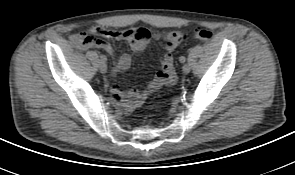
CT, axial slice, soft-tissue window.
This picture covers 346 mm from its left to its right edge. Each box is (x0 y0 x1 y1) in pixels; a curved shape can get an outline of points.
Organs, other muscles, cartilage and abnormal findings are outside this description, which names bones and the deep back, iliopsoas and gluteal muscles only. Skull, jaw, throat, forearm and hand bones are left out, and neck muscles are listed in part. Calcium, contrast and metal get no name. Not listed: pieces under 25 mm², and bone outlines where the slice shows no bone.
Pelvic level.
[{"structure": "left ilium", "location": "outline 225,40 231,41 235,46 233,71 214,99 187,128 185,116 194,101 198,85 219,56"}, {"structure": "right ilium", "location": "outline 46,42 59,48 68,67 91,88 104,118 104,127 99,132 85,120 54,78 47,58"}, {"structure": "sacrum", "location": "outline 102,106 116,124 127,132 136,129 163,129 182,115 185,126 183,136 178,141 164,141 147,150 129,143 118,144 107,134"}, {"structure": "left deep back muscles", "location": "(163 146 170 150)"}, {"structure": "right deep back muscles", "location": "(126 148 135 150)"}, {"structure": "left gluteus maximus", "location": "(184 104 263 146)"}, {"structure": "right gluteus maximus", "location": "outline 32,107 47,109 60,115 80,129 104,138 113,149 108,151 74,143 50,134 31,114"}, {"structure": "left gluteus medius", "location": "(217 42 272 110)"}, {"structure": "right gluteus medius", "location": "outline 23,49 30,53 33,74 49,92 70,106 75,115 50,106 32,105 22,96 16,82 16,58"}, {"structure": "left gluteus minimus", "location": "outline 244,42 251,43 248,67 242,77 225,91 223,88 236,69 239,49"}, {"structure": "right gluteus minimus", "location": "outline 34,45 41,47 47,68 66,97 52,91 35,70"}, {"structure": "left iliopsoas", "location": "(187 25 237 73)"}, {"structure": "right iliopsoas", "location": "outline 48,33 58,35 78,54 94,53 98,62 93,73 86,79 77,75 60,48 47,38"}]